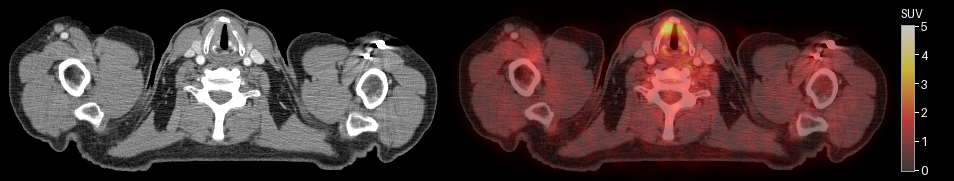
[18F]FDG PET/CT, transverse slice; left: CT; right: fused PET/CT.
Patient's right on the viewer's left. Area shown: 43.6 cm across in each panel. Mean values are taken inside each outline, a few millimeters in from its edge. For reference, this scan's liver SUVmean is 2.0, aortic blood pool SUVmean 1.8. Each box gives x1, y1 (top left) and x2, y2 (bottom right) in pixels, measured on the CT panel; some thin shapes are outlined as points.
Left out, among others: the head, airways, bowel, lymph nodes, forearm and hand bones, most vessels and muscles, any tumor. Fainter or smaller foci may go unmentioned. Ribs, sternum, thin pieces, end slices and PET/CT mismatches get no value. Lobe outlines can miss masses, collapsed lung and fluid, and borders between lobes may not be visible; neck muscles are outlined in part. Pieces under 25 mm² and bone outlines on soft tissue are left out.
Lower neck.
[{"structure": "left thyroid lobe", "location": "x1=246 y1=44 x2=251 y2=54"}, {"structure": "right thyroid lobe", "location": "x1=192 y1=41 x2=201 y2=53"}, {"structure": "left deep back muscles (part)", "location": "x1=227 y1=109 x2=254 y2=139", "uptake": "SUVmean 0.9"}, {"structure": "right deep back muscles (part)", "location": "x1=182 y1=106 x2=211 y2=136", "uptake": "SUVmean 1.0"}, {"structure": "left humerus", "location": "x1=356 y1=68 x2=387 y2=109", "uptake": "SUVmean 1.0"}, {"structure": "right humerus", "location": "x1=59 y1=58 x2=90 y2=96", "uptake": "SUVmean 1.0"}, {"structure": "left scapula", "location": "x1=347 y1=113 x2=378 y2=135", "uptake": "SUVmean 0.7"}, {"structure": "right scapula", "location": "x1=74 y1=103 x2=101 y2=125", "uptake": "SUVmean 0.8"}, {"structure": "cervical vertebrae (parts of two levels)", "location": "x1=205 y1=67 x2=238 y2=77 and outline 202,78 213,84 240,80 239,92 260,92 258,96 247,97 243,105 233,106 224,113 221,137 213,136 216,117 212,107 199,102 192,92 184,89 185,86 203,89"}]
A focus of increased uptake lies in the lower neck, near the midline, in front of the spine, at x1=211 y1=22 x2=223 y2=34; peak SUV 4.3 in this picture. A focus of increased uptake lies in the lower neck, near the midline, in front of the spine, at x1=226 y1=25 x2=232 y2=32; peak SUV 2.9 in this picture.